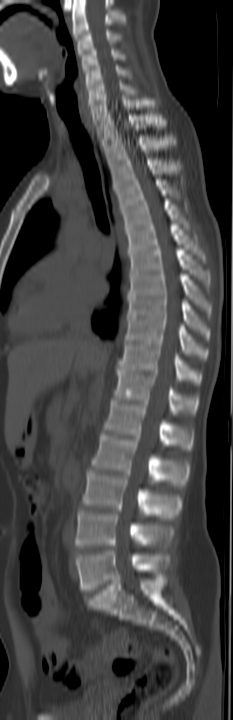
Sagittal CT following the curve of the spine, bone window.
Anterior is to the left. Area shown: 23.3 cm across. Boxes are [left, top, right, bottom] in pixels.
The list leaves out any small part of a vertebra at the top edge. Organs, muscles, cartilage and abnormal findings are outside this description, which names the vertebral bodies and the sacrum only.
[{"structure": "C2", "location": "[73, 0, 88, 39] (cut by the top edge)"}, {"structure": "C3", "location": "[77, 35, 93, 49]"}, {"structure": "C4", "location": "[82, 54, 96, 64]"}, {"structure": "C5", "location": "[85, 69, 101, 84]"}, {"structure": "C6", "location": "[88, 85, 104, 99]"}, {"structure": "C7", "location": "[91, 100, 108, 119]"}, {"structure": "T1", "location": "[97, 120, 116, 140]"}, {"structure": "T2", "location": "[105, 140, 125, 159]"}, {"structure": "T3", "location": "[111, 164, 132, 184]"}, {"structure": "T4", "location": "[117, 184, 142, 204]"}, {"structure": "T5", "location": "[123, 205, 150, 225]"}, {"structure": "T6", "location": "[128, 229, 156, 249]"}, {"structure": "T7", "location": "[130, 250, 161, 271]"}, {"structure": "T8", "location": "[131, 275, 165, 294]"}, {"structure": "T9", "location": "[129, 298, 165, 315]"}, {"structure": "T10", "location": "[128, 319, 164, 341]"}, {"structure": "T11", "location": "[123, 345, 158, 369]"}, {"structure": "T12", "location": "[117, 370, 154, 399]"}, {"structure": "L1", "location": "[105, 404, 144, 434]"}, {"structure": "L2", "location": "[95, 435, 136, 469]"}, {"structure": "L3", "location": "[84, 474, 125, 504]"}, {"structure": "L4", "location": "[76, 513, 116, 544]"}, {"structure": "L5", "location": "[76, 550, 117, 589]"}, {"structure": "sacrum and coccyx", "location": "[88, 580, 195, 709]"}]